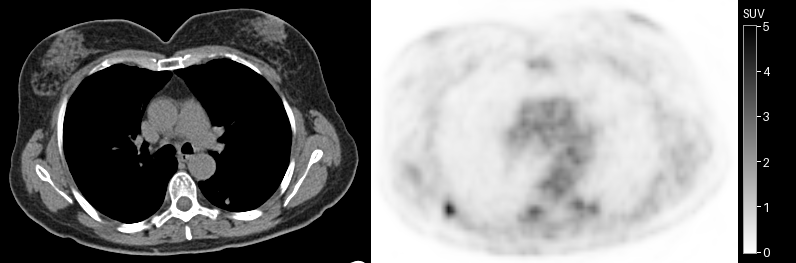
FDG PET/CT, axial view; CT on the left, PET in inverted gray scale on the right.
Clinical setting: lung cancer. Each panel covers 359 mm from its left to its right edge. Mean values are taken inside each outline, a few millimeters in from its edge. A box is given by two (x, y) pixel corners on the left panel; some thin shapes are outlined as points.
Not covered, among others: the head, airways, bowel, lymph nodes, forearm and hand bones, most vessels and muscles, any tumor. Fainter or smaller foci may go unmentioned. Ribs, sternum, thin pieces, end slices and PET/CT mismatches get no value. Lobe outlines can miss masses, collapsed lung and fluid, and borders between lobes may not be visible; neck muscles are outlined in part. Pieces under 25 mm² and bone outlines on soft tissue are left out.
The slice passes through the chest.
Outlined structures:
- Left lower lobe: (200, 170)-(274, 210); SUVmean 0.7
- Right lower lobe: outline (167, 159) (176, 160) (176, 170) (166, 182) (159, 207) (139, 221) (110, 218) (143, 193) (164, 169); SUVmean 0.8
- Left upper lobe: (177, 59)-(291, 189); SUVmean 0.5
- Right upper lobe: (64, 65)-(171, 216); SUVmean 0.4
- Aorta: (147, 99)-(177, 127) and (187, 153)-(216, 179); SUVmean 1.9
- Pulmonary artery: (175, 99)-(217, 149); SUVmean 2.0
- Left deep back muscles: (192, 217)-(223, 235); SUVmean 1.3
- Right deep back muscles: (152, 219)-(183, 239); SUVmean 1.4
- Left scapula: (285, 150)-(322, 204)
- Right scapula: (36, 166)-(70, 201)
- Sternum: (155, 57)-(185, 70)
- Vertebrae (parts of two levels): outline (178, 173) (188, 174) (196, 186) (197, 204) (216, 214) (214, 218) (203, 213) (188, 219) (170, 216) (157, 226) (158, 217) (172, 205) (169, 185) and (186, 227)-(191, 238); SUVmean 2.4
- Right ribs: (90, 62)-(109, 73) and (58, 102)-(65, 153) and (75, 193)-(100, 221) and (150, 215)-(159, 223) and (120, 220)-(148, 232)
- Left ribs: (227, 54)-(260, 73) and (284, 100)-(294, 132) and (281, 162)-(293, 193) and (233, 211)-(260, 219)